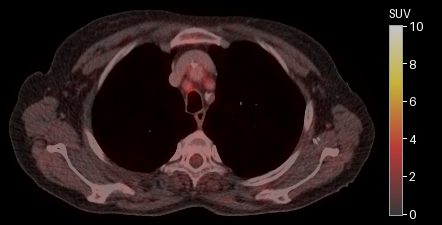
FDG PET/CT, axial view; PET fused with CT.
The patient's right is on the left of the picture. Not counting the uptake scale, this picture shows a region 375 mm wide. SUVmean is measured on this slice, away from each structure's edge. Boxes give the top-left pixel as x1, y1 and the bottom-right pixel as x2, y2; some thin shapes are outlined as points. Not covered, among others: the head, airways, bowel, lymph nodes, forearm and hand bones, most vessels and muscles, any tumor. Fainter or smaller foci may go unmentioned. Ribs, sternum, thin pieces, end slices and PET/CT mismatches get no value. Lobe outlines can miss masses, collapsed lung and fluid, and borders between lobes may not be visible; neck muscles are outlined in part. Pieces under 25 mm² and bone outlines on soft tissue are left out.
Thoracic level.
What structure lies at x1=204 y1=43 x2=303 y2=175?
Left upper lobe, SUVmean 0.3.
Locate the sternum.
At x1=171 y1=27 x2=218 y2=46.
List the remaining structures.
Left scapula: outline 325,148 337,149 338,152 334,156 324,157 311,177 288,192 287,201 278,202 261,196 264,189 282,189 303,180 317,167
Right scapula: outline 59,143 64,145 72,166 90,182 120,182 134,193 117,189 101,202 90,200 90,187 69,166 64,156 47,149 49,145; SUVmean 1.0
Vertebrae (parts of two levels): x1=183 y1=131 x2=210 y2=143 and x1=165 y1=147 x2=225 y2=184; SUVmean 1.2
Right ribs: x1=98 y1=41 x2=135 y2=88 and x1=87 y1=132 x2=106 y2=162 and x1=171 y1=146 x2=180 y2=160
Right upper lobe: x1=93 y1=48 x2=195 y2=170; SUVmean 0.3
Left ribs: x1=259 y1=43 x2=288 y2=73 and x1=304 y1=102 x2=311 y2=130 and x1=213 y1=148 x2=220 y2=161 and outline 296,152 297,156 280,175 261,184 246,184 249,180 274,171 294,156
Left deep back muscles: x1=199 y1=174 x2=226 y2=193; SUVmean 0.9
Right deep back muscles: x1=159 y1=172 x2=189 y2=193; SUVmean 0.8